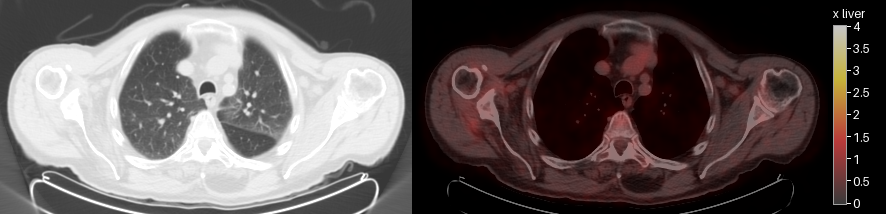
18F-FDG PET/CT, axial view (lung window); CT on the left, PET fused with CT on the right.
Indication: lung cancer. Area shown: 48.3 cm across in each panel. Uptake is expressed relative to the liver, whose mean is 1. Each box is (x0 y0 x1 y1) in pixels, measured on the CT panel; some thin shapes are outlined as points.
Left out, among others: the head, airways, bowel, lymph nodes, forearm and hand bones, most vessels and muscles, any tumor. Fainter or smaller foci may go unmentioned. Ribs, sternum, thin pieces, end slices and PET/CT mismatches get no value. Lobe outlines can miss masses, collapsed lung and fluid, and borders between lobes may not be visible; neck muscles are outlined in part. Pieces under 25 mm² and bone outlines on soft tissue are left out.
Chest.
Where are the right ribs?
Outline 139,42 142,42 139,50 127,72 122,76 122,69 132,50 and (111 99 116 117) and (113 129 123 145) and outline 189,135 192,142 186,151 175,159 171,158 154,167 138,167 126,158 130,156 150,161 164,160 178,151.
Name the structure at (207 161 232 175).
Left deep back muscles, mean uptake 0.4 times the liver's.
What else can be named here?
Vertebrae (parts of two levels): (191 112 218 137) and outline 196,141 197,148 203,156 214,143 232,164 226,166 217,158 191,158 179,162 179,158 189,151 and (200 159 207 162); mean uptake 0.7 times the liver's
Left upper lobe: (217 36 292 138); mean uptake 0.2 times the liver's
Left scapula: outline 339,96 357,115 340,124 318,150 296,164 285,177 294,162 308,155 326,138; mean uptake 0.4 times the liver's
Right scapula: outline 74,90 78,91 77,101 85,134 90,143 111,162 117,177 111,165 89,144 79,123 66,118 61,109 62,100; mean uptake 0.5 times the liver's
Sternum: (188 19 235 38)
Right upper lobe: (118 30 206 159); mean uptake 0.2 times the liver's
Left humerus: (342 69 385 112); mean uptake 0.2 times the liver's
Right deep back muscles: (171 161 198 179); mean uptake 0.4 times the liver's
Left lower lobe: (221 122 280 158); mean uptake 0.2 times the liver's
Left ribs: outline 278,54 292,75 296,87 295,96 290,91 and (291 116 298 132) and outline 219,135 225,145 236,155 269,166 263,169 241,166 220,149 217,142 and (278 142 290 154)
Right humerus: (36 65 66 99); mean uptake 0.3 times the liver's